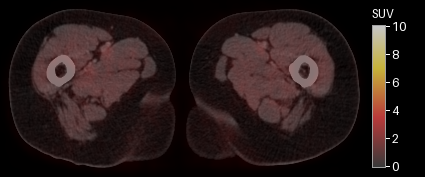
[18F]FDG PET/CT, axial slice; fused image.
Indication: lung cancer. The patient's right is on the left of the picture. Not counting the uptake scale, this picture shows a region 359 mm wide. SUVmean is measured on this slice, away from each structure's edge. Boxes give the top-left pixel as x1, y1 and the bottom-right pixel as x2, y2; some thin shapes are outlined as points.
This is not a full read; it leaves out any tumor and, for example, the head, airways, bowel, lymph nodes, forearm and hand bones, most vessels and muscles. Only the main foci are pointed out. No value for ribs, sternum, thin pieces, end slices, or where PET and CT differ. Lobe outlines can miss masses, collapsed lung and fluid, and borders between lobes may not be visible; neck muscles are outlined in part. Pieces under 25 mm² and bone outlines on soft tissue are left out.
Level of the upper thighs, below the pelvic bones.
The right gluteus maximus is at x1=61 y1=105 x2=89 y2=136, SUVmean 0.8. Left femur x1=289 y1=55 x2=317 y2=86: SUVmean 0.6. Right femur, x1=47 y1=55 x2=74 y2=86, SUVmean 0.6.